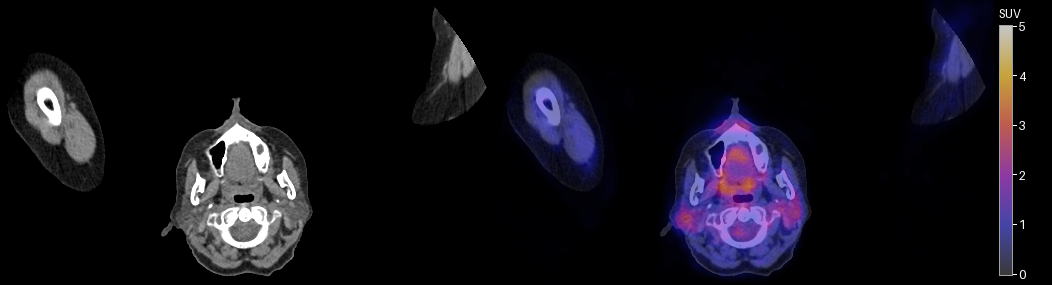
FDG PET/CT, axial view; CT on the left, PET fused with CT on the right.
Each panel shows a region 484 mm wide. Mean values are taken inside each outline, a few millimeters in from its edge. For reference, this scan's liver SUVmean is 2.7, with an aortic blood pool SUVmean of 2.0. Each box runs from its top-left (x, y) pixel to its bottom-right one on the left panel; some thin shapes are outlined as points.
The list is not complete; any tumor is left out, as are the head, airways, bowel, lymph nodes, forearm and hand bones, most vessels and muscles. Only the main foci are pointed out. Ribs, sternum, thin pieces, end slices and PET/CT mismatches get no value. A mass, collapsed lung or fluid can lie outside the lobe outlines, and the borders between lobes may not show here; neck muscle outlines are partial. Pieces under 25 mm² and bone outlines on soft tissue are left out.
Level of the upper cervical spine.
Anatomy and uptake:
- Right humerus: (38, 88) to (61, 125); mean SUV 0.9
- Cervical vertebrae (parts of two levels): outline (254, 206) (281, 215) (267, 225) (262, 241) (251, 247) (229, 244) (219, 228) (208, 224) (211, 214) (237, 208) (236, 219) (227, 228) (228, 235) (235, 242) (250, 242) (263, 227) (252, 216) and (238, 208) to (251, 221); mean SUV 1.4